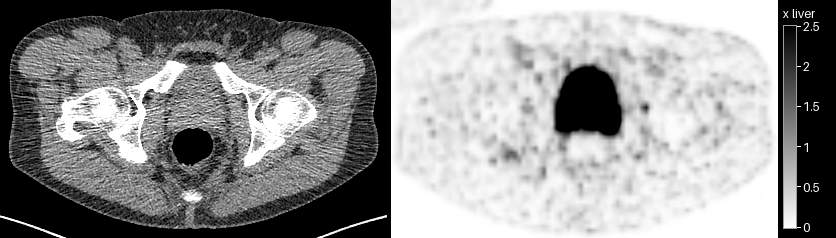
18F-FDG PET/CT, transverse slice; CT on the left, PET in inverted gray scale on the right.
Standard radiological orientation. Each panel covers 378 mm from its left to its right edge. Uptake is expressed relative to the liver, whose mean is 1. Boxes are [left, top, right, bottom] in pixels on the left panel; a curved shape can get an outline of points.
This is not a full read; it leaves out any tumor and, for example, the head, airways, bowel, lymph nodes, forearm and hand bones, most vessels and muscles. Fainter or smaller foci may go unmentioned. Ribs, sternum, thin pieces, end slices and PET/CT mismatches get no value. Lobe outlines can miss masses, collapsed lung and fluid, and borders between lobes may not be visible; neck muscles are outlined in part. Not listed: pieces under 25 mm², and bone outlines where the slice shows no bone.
Pelvis.
Structures:
- Bladder: [176, 68, 217, 99]; peak above the display maximum of 2.5 x liver
- Left femoral artery: [268, 48, 280, 59]
- Right femoral artery: [119, 39, 129, 50]
- Left femoral vein: [254, 51, 267, 65]
- Right femoral vein: [124, 45, 139, 61]
- Left gluteus maximus: [214, 143, 341, 213]; about 0.2 x liver
- Right gluteus maximus: [45, 143, 167, 213]; about 0.2 x liver
- Left gluteus medius: [316, 139, 329, 147]
- Left iliopsoas muscle: [273, 57, 310, 92]; about 0.3 x liver
- Right iliopsoas muscle: [82, 51, 116, 79]; about 0.2 x liver
- Left acetabulum, superior pubic ramus and ischium: outline 216,62 226,63 240,79 264,86 269,91 253,113 259,122 283,134 284,141 255,164 244,164 251,141 247,100 243,95 227,92 222,87 210,70; about 0.5 x liver
- Right acetabulum, superior pubic ramus and ischium: outline 168,60 184,63 187,67 175,77 166,92 151,90 144,94 141,102 146,113 139,141 146,159 143,162 128,161 117,152 110,133 127,117 136,115 137,106 130,96 130,86 138,85 161,71; about 0.5 x liver
- Coccyx or lowest sacrum: [185, 190, 199, 201]
- Left femur: [262, 89, 318, 137]; about 0.2 x liver
- Right femur: [56, 86, 129, 141]; about 0.2 x liver
On PET there is increased uptake at [164, 66, 230, 135], in or next to the bladder (peak above the display maximum of 2.5 x liver). The bladder's area of uptake on PET is larger than its outline on the CT.